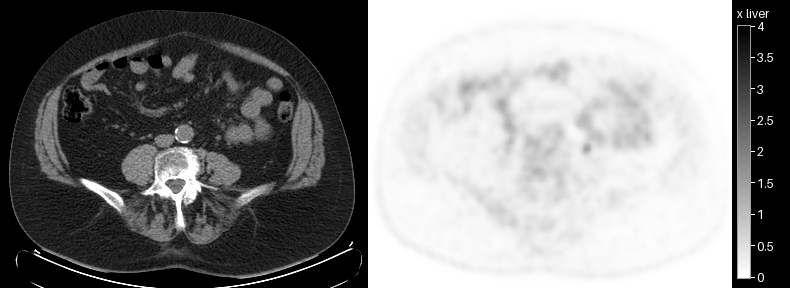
[18F]FDG PET/CT, axial slice; left: CT; right: PET, darker meaning more uptake.
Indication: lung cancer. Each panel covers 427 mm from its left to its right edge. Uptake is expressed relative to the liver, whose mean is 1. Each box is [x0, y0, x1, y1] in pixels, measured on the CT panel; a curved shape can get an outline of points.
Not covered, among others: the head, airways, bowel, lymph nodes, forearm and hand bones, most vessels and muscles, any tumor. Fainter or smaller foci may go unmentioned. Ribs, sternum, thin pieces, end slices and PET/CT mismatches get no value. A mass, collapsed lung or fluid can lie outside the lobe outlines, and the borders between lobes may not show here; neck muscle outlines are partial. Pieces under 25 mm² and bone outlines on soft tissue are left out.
Lower abdomen, at the iliac crests.
Aorta, [175, 125, 194, 142], about 0.7 x liver. IVC: [155, 134, 173, 146]. Left paraspinal muscles [186, 198, 236, 242]: about 0.3 x liver. Right paraspinal muscles, [125, 200, 173, 239], about 0.4 x liver. Left psoas muscle, [205, 153, 237, 184], about 0.3 x liver. Right psoas muscle [125, 146, 154, 183]: about 0.4 x liver. Left iliac bone: [240, 189, 260, 200]. The right iliac bone is at outline 83,180 115,193 122,201 120,208 117,209 101,195 88,188. The vertebrae (parts of two levels) are at outline 173,148 187,150 194,156 197,164 194,179 214,188 202,186 194,195 190,189 184,192 180,200 182,224 178,223 176,201 170,195 142,193 155,181 156,157 and [183, 190, 194, 204], about 0.8 x liver.